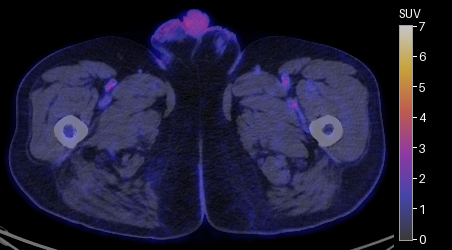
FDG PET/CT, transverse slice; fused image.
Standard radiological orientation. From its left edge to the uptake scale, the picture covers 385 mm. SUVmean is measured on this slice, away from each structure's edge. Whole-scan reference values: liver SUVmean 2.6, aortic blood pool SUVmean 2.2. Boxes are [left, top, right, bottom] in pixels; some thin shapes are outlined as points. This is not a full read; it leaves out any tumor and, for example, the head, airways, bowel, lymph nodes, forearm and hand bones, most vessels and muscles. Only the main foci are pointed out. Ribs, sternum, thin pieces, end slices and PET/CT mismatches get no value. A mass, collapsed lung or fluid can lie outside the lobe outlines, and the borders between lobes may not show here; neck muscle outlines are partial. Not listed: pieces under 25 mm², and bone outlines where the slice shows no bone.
Upper thighs.
[{"structure": "left gluteus maximus", "location": "[278, 163, 333, 209]", "uptake": "SUVmean about 0.5"}, {"structure": "right gluteus maximus", "location": "[61, 164, 154, 223]", "uptake": "SUVmean about 0.5"}, {"structure": "left femur", "location": "[309, 115, 342, 146]", "uptake": "SUVmean about 0.5"}, {"structure": "right femur", "location": "[54, 115, 87, 147]", "uptake": "SUVmean about 0.8"}]